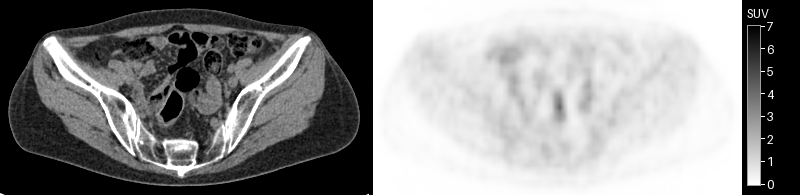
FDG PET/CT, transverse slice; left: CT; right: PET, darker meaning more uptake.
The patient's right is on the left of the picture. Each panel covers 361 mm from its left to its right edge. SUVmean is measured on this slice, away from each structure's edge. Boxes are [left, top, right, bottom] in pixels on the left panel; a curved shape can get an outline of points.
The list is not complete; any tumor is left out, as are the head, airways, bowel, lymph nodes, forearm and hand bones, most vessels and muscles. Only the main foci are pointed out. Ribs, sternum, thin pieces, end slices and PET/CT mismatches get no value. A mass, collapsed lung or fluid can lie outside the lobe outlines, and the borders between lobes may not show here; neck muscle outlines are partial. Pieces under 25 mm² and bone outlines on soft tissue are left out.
Pelvic level.
[{"structure": "left iliac artery", "location": "[228, 63, 234, 72]"}, {"structure": "right iliac artery", "location": "[125, 60, 131, 70]"}, {"structure": "left iliac vein", "location": "[228, 74, 238, 87]"}, {"structure": "right iliac vein", "location": "[125, 71, 133, 82]"}, {"structure": "left gluteus maximus", "location": "outline 305,108 311,111 307,126 271,142 239,163 226,166 226,160 260,128", "uptake": "SUVmean 0.6"}, {"structure": "right gluteus maximus", "location": "outline 63,116 76,119 119,143 141,167 129,166 69,132 63,126", "uptake": "SUVmean 0.6"}, {"structure": "left gluteus medius", "location": "outline 317,56 322,62 318,95 254,124 262,107 301,79 309,63", "uptake": "SUVmean 0.7"}, {"structure": "right gluteus medius", "location": "[37, 73, 105, 127]", "uptake": "SUVmean 0.7"}, {"structure": "left gluteus minimus", "location": "outline 306,47 311,47 315,53 307,69 284,89 266,96 272,87 294,70", "uptake": "SUVmean 0.9"}, {"structure": "right gluteus minimus", "location": "outline 45,56 48,56 53,66 63,76 88,91 91,98 54,81 43,59"}, {"structure": "left iliopsoas", "location": "outline 289,37 295,37 295,42 261,78 245,84 235,75 235,65 239,60 256,62 275,51", "uptake": "SUVmean 0.8"}, {"structure": "right iliopsoas", "location": "[74, 59, 125, 87]", "uptake": "SUVmean 0.7"}, {"structure": "left ilium", "location": "outline 302,36 311,38 297,65 285,80 263,96 245,134 229,151 226,121 239,93 272,69", "uptake": "SUVmean 1.1"}, {"structure": "right ilium", "location": "outline 49,36 54,36 66,54 90,78 129,102 136,118 132,152 127,151 110,128 97,96 61,74 57,62 43,45", "uptake": "SUVmean 1.1"}, {"structure": "sacrum", "location": "[133, 119, 226, 175]", "uptake": "SUVmean 1.2"}]